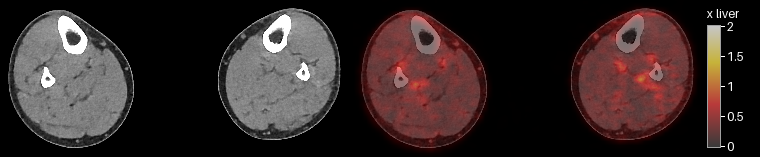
[18F]FDG PET/CT, axial view; CT on the left, PET fused with CT on the right.
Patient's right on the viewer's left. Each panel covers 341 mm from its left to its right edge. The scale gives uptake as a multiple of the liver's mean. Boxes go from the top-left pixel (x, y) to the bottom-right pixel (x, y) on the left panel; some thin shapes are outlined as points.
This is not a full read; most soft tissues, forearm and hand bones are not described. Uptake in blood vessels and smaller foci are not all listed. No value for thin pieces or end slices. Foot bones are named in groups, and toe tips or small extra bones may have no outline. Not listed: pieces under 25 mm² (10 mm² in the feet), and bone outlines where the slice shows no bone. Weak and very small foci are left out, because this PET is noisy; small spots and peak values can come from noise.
Lower legs.
| Structure | Location | Uptake |
|---|---|---|
| left fibula | (297, 63) to (310, 80) | - |
| right fibula | (41, 67) to (54, 88) | - |
| left tibia | (263, 14) to (292, 53) | mean uptake 0.1 times the liver's |
| right tibia | (58, 15) to (87, 54) | mean uptake 0.1 times the liver's |